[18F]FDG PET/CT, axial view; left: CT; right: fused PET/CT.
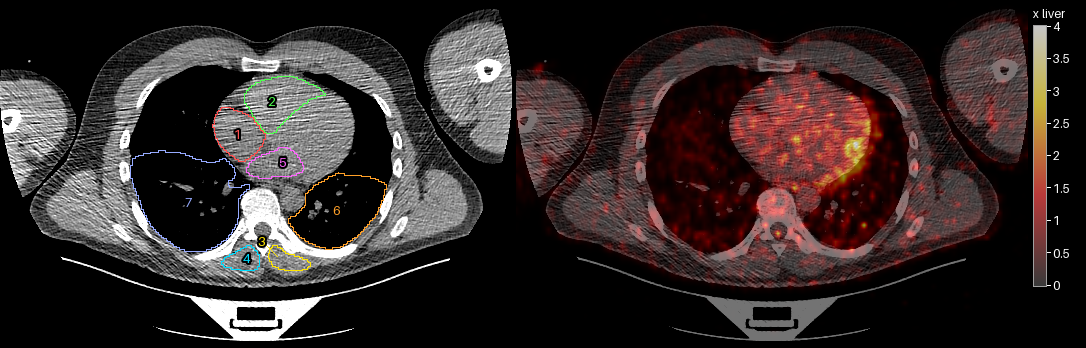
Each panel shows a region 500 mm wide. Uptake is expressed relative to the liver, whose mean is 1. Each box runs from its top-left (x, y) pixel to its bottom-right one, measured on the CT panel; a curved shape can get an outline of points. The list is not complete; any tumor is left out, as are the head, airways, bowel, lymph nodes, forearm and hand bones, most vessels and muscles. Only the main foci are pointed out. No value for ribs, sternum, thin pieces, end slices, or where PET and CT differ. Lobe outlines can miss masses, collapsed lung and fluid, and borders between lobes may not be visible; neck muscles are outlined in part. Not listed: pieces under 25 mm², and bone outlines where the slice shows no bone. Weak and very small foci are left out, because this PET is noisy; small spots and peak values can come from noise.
Thoracic level.
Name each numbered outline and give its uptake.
1: right atrium, mean uptake 1.0 times the liver's
2: right ventricle, mean uptake 0.8 times the liver's
3: left deep back muscles, mean uptake 0.3 times the liver's
4: right deep back muscles, mean uptake 0.4 times the liver's
5: left atrium, mean uptake 0.9 times the liver's
6: left lower lobe, mean uptake 0.5 times the liver's
7: right lower lobe, mean uptake 0.4 times the liver's
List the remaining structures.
Right middle lobe: (129, 66) to (249, 161); mean uptake 0.3 times the liver's
Left upper lobe: outline (305, 73) (331, 76) (369, 96) (380, 107) (392, 142) (387, 183) (370, 175) (338, 171) (350, 154) (355, 121) (350, 107) (340, 95); mean uptake 0.5 times the liver's
Myocardium: outline (326, 94) (339, 97) (350, 107) (356, 125) (353, 144) (337, 169) (319, 178) (309, 178) (304, 171) (327, 164) (343, 143) (345, 120) (340, 110) (324, 104) (299, 126) (277, 131) (309, 100); mean uptake 1.3 times the liver's
Left ventricle: (275, 105) to (344, 169); mean uptake 1.2 times the liver's
Aorta: (281, 187) to (304, 212); mean uptake 0.7 times the liver's
Left humerus: (476, 58) to (501, 82); mean uptake 0.2 times the liver's
Right humerus: (1, 109) to (21, 132); mean uptake 0.2 times the liver's
Left scapula: (391, 217) to (406, 236)
Right scapula: (113, 225) to (129, 240)
Sternum: (242, 58) to (278, 71)
Vertebrae (parts of two levels): (241, 188) to (294, 252) and (255, 244) to (270, 255); mean uptake 0.9 times the liver's
Right ribs: (137, 80) to (156, 107) and (120, 131) to (128, 149) and (120, 162) to (128, 181) and (132, 204) to (153, 238) and outline (242, 219) (245, 230) (229, 252) (208, 259) (197, 256) (212, 251) (227, 241)
Left ribs: (375, 96) to (390, 115) and (394, 133) to (400, 149) and (394, 159) to (400, 176) and (380, 191) to (391, 223) and outline (282, 219) (308, 247) (318, 250) (339, 250) (348, 245) (354, 247) (350, 252) (339, 256) (320, 256) (299, 251) (280, 229)